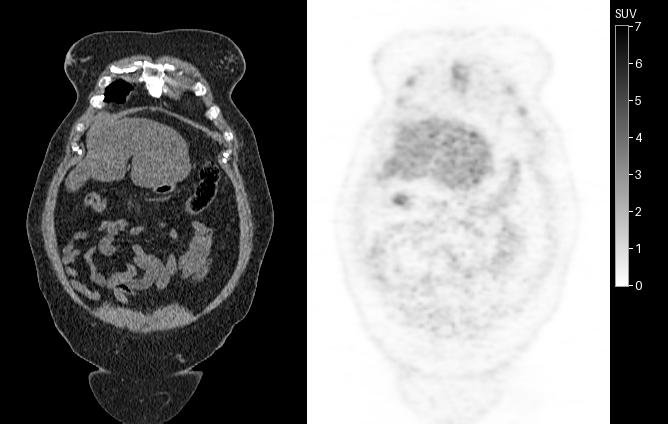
PET/CT with FDG, coronal reformat; CT on the left, PET in inverted gray scale on the right.
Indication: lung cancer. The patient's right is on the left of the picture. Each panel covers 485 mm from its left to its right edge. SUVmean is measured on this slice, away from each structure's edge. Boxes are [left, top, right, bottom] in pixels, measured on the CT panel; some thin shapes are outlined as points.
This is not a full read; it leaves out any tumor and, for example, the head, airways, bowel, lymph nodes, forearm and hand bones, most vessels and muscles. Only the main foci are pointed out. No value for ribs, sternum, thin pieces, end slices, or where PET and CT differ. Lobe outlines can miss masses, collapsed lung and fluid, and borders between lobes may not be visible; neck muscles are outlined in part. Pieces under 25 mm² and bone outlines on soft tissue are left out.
The plane lies in the front part of the trunk.
On this slice:
Liver: [65, 111, 189, 192]; SUVmean about 2.0
Right middle lobe: [103, 81, 132, 102]
Stomach: [151, 182, 176, 194]
Sternum: [142, 60, 164, 97]
Right ribs: [98, 77, 109, 85] and [90, 98, 99, 106]
Left ribs: [198, 84, 205, 95] and [211, 107, 218, 117] and [226, 133, 231, 140]